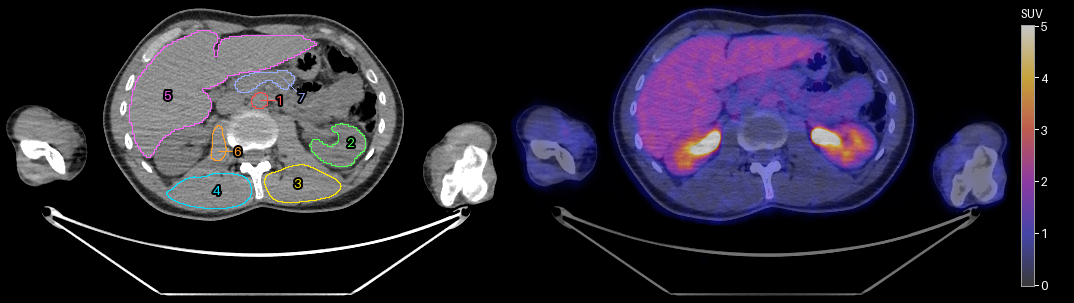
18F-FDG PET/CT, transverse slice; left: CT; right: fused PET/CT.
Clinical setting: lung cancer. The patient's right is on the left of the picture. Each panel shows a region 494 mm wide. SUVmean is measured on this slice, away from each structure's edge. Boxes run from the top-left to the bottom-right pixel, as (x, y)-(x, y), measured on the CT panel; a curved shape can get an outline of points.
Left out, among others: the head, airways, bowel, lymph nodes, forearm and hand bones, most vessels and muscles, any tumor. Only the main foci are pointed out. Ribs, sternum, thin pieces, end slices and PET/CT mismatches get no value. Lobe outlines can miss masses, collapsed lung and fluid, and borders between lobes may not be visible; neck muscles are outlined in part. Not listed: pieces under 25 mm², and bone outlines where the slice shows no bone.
Abdomen.
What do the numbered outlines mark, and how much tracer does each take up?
1: aorta, SUVmean about 1.6
2: left kidney, SUVmean about 2.8
3: left deep back muscles, SUVmean about 0.5
4: right deep back muscles, SUVmean about 0.6
5: liver, SUVmean about 2.0
6: right psoas, SUVmean about 0.5
7: pancreas, SUVmean about 1.4
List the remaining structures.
Right kidney: (155, 127)-(197, 174); SUVmean about 2.9
Stomach: (291, 50)-(320, 78); SUVmean about 1.1
Inferior vena cava: (217, 93)-(242, 114); SUVmean about 1.2
Left psoas: (278, 116)-(301, 153); SUVmean about 0.7
Left humerus: (441, 146)-(486, 204); SUVmean about 0.2
Right humerus: (21, 140)-(64, 173); SUVmean about 0.3
Vertebra: (228, 137)-(272, 150) and outline (261, 162) (268, 162) (270, 167) (261, 173) (259, 182) (262, 196) (257, 198) (251, 175) (247, 171) (242, 171) (240, 167) (245, 163) (254, 168)
Right ribs: (126, 76)-(133, 89) and (120, 102)-(125, 114) and (125, 135)-(131, 148) and (142, 162)-(151, 171)
Left ribs: (367, 71)-(376, 82) and (380, 93)-(385, 103) and (379, 120)-(383, 132) and (366, 150)-(373, 158)
On PET there is increased uptake at (301, 128)-(330, 146), in or next to the left kidney (peak over SUV 5, where the scale ends). Increased uptake in or close to the right kidney lies at (177, 131)-(210, 155); peak over SUV 5, where the scale ends.